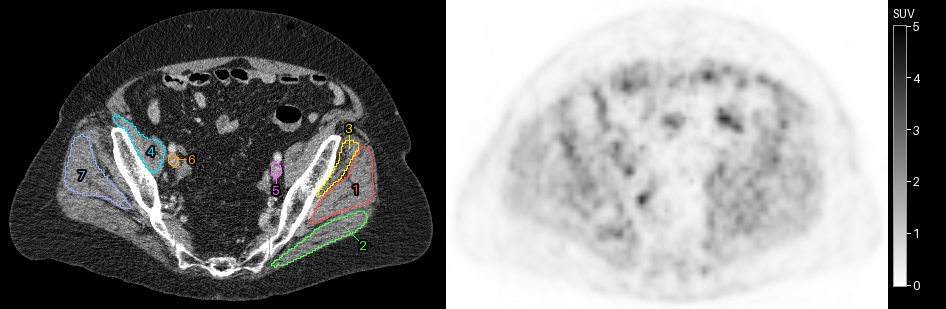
FDG PET/CT, transverse slice; CT on the left, PET in inverted gray scale on the right.
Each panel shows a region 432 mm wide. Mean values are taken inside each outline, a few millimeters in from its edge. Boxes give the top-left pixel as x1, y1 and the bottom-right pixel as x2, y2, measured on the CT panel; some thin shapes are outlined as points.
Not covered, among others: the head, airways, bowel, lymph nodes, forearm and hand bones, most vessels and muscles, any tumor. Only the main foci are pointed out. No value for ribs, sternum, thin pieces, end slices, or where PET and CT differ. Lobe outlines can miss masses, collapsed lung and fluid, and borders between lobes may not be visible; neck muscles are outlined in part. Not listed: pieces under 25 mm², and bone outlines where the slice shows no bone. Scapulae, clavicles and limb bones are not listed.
Pelvic level.
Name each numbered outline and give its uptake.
1: left gluteus medius, mean SUV 1.2
2: left gluteus maximus, mean SUV 0.9
3: left gluteus minimus, mean SUV 1.1
4: right iliopsoas muscle, mean SUV 1.2
5: left iliac vein
6: right iliac vein
7: right gluteus medius, mean SUV 1.2
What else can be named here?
Left iliac artery: x1=274 y1=152 x2=281 y2=162
Right iliac artery: x1=168 y1=143 x2=175 y2=153
Right gluteus maximus: outline 65,188 132,220 169,251 173,265 164,264 115,233 65,212 60,202 60,192; mean SUV 0.9
Right gluteus minimus: outline 94,129 106,132 110,153 129,190 120,187 100,161 93,141; mean SUV 1.0
Left iliopsoas muscle: x1=284 y1=123 x2=333 y2=182; mean SUV 1.2
Left pelvic bone: outline 333,134 340,136 340,142 332,171 313,196 306,215 292,236 271,252 270,239 279,227 287,192 307,170 322,143; mean SUV 1.7
Right pelvic bone: outline 117,126 124,129 136,155 155,180 163,213 161,219 169,239 151,225 150,217 134,198 114,159 111,128; mean SUV 1.9
Sacrum: x1=173 y1=239 x2=270 y2=276; mean SUV 0.9